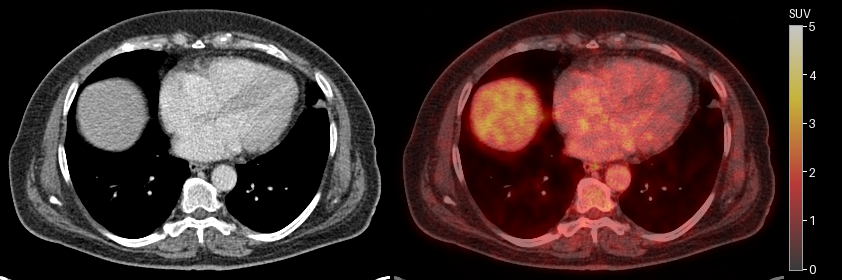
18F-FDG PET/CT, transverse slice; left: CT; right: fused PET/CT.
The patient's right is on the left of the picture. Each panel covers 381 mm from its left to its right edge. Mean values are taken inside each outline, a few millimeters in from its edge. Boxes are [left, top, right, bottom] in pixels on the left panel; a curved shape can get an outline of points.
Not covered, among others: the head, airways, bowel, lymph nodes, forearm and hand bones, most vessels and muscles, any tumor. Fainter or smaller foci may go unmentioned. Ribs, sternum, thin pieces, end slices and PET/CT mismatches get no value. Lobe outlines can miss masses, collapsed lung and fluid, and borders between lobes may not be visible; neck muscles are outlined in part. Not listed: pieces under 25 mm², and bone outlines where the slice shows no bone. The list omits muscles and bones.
Lower chest and upper abdomen.
| Structure | Location | Uptake |
|---|---|---|
| liver | [76, 80, 146, 150] | SUVmean 2.5 |
| left lower lobe | [226, 108, 329, 231] | SUVmean 0.5 |
| right lower lobe | [65, 103, 189, 238] | SUVmean 0.6 |
| right middle lobe | outline 133,51 165,52 165,58 154,72 158,86 154,114 150,111 146,91 128,76 115,74 85,84 102,63 | SUVmean 0.3 |
| left upper lobe | [307, 85, 323, 107] | - |
| myocardium | outline 273,71 286,72 294,77 298,86 297,107 291,124 275,144 263,151 247,153 239,150 239,146 265,137 283,116 292,96 290,83 282,78 273,79 259,87 245,102 227,108 218,116 213,114 213,106 244,83 | SUVmean 1.3 |
| left atrium | [176, 120, 238, 159] | SUVmean 1.7 |
| right atrium | [159, 75, 209, 134] | SUVmean 1.7 |
| left ventricle | [218, 79, 291, 145] | SUVmean 1.4 |
| right ventricle | [186, 57, 274, 107] | SUVmean 1.5 |
| aorta | [212, 165, 237, 191] | SUVmean 1.9 |